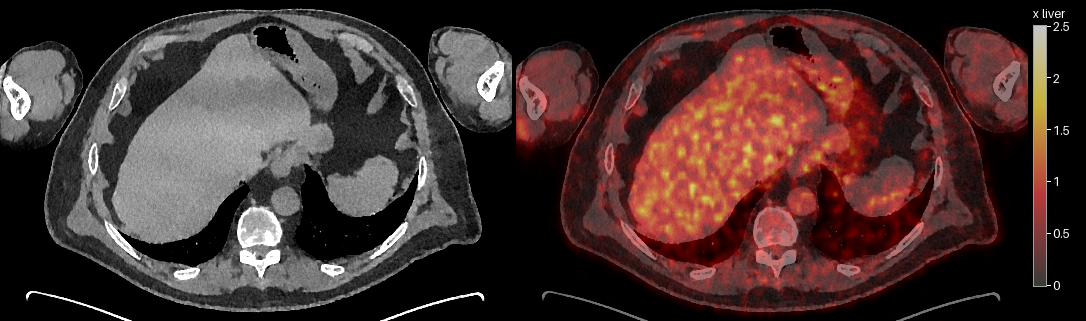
[18F]FDG PET/CT, axial view; left: CT; right: fused PET/CT.
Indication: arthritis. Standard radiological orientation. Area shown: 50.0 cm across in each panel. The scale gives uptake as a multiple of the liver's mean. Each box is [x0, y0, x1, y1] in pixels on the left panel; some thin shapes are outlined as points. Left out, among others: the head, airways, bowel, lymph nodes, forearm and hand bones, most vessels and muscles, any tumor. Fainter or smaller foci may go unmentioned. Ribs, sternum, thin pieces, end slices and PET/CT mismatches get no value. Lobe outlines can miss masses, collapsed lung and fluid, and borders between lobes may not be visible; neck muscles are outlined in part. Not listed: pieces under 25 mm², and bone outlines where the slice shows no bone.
Lower chest and upper abdomen.
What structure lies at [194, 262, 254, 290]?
Right paraspinal muscles, about 0.5 x liver.
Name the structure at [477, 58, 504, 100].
Left humerus, about 0.3 x liver.
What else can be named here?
Liver: [110, 33, 309, 243]; mean uptake on this slice 1.0 times the whole liver's mean
Right ribs: [109, 83, 125, 109] and [89, 143, 97, 173] and [106, 222, 139, 259] and [174, 268, 200, 278]
Lower lobe of the right lung: outline 242,187 248,187 248,192 232,213 225,243 214,257 203,263 190,266 155,260 126,240 153,247 191,241 206,231 222,204; about 0.3 x liver
Left ribs: [398, 87, 416, 106] and [418, 157, 425, 189] and [371, 222, 407, 258] and [320, 265, 344, 275]
Aorta: [272, 187, 300, 215]; about 0.8 x liver
Lower lobe of the left lung: [296, 170, 418, 260]; about 0.4 x liver
Stomach with its contents: [247, 21, 338, 166]; about 0.5 x liver; within 1 cm of its outline or inside it: up to 2.0 x liver
IVC: [238, 164, 257, 177]
Right humerus: [0, 75, 29, 120]; about 0.4 x liver
Spleen: [325, 158, 400, 215]; about 0.6 x liver
Left paraspinal muscles: [268, 262, 328, 289]; about 0.4 x liver
Vertebrae (parts of two levels): [236, 208, 281, 246] and [239, 250, 251, 257] and [267, 250, 278, 257] and outline 239,256 254,259 258,262 265,259 274,259 278,256 280,258 277,263 266,267 261,278 258,270 251,264 242,263; about 0.6 x liver